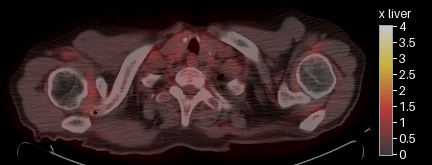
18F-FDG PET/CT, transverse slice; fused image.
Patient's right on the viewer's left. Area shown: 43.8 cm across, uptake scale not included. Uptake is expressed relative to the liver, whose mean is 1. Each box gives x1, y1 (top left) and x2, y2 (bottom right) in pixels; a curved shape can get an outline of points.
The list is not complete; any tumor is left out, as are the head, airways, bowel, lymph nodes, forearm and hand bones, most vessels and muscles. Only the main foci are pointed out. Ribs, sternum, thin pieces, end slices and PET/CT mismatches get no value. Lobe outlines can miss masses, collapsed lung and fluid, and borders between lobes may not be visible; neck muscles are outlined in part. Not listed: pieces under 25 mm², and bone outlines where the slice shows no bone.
Level of the thoracic inlet.
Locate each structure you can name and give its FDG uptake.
The left thyroid lobe is at x1=199 y1=38 x2=214 y2=60. The right thyroid lobe is at x1=176 y1=38 x2=186 y2=54. Left deep back muscles, x1=192 y1=105 x2=218 y2=127, mean uptake 0.3 times the liver's. Right deep back muscles, x1=158 y1=99 x2=178 y2=122, mean uptake 0.3 times the liver's. Left clavicle x1=224 y1=33 x2=259 y2=62: mean uptake 0.2 times the liver's. Right clavicle outline 143,48 147,49 121,100 103,114 91,112 91,103 105,97 112,89 127,58: mean uptake 0.3 times the liver's. Left humerus, x1=296 y1=54 x2=335 y2=99, mean uptake 0.1 times the liver's. Right humerus, x1=47 y1=68 x2=87 y2=111, mean uptake 0.1 times the liver's. Left scapula, x1=278 y1=83 x2=311 y2=106 and x1=301 y1=110 x2=325 y2=129, mean uptake 0.2 times the liver's. The right scapula is at x1=62 y1=112 x2=89 y2=131 and x1=97 y1=79 x2=106 y2=98, mean uptake 0.2 times the liver's. Vertebrae (parts of two levels), x1=175 y1=67 x2=203 y2=87 and x1=172 y1=87 x2=181 y2=92 and outline 171,88 189,100 197,95 205,96 205,99 197,102 191,109 186,125 182,123 179,101 169,91 and x1=198 y1=90 x2=220 y2=110 and x1=156 y1=92 x2=166 y2=101, mean uptake 0.6 times the liver's. Right rib: x1=143 y1=74 x2=158 y2=86. Left ribs at x1=228 y1=80 x2=243 y2=94 and x1=214 y1=91 x2=228 y2=107.